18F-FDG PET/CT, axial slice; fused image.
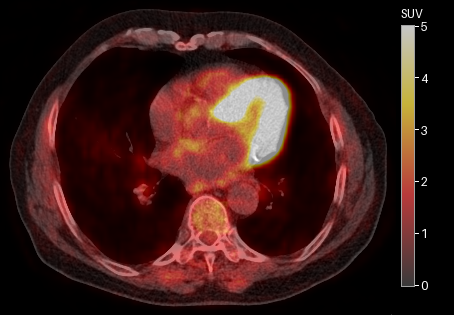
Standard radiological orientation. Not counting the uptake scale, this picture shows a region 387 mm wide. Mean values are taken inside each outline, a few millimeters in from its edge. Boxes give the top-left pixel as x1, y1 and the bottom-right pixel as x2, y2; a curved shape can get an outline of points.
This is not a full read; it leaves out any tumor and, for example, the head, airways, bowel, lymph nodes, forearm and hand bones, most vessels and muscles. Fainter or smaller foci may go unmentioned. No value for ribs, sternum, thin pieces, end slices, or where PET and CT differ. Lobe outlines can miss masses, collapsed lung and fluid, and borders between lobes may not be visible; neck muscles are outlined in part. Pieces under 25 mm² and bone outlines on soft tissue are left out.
The slice passes through the chest.
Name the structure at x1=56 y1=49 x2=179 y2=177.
Right middle lobe, SUVmean 0.5.
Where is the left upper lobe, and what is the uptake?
Outline 240,49 270,53 301,73 312,87 332,140 333,154 324,143 320,143 313,157 305,154 281,165 263,163 277,152 285,137 290,103 285,90 272,74 256,63 228,54; SUVmean 0.5.
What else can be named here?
Left deep back muscles: x1=216 y1=257 x2=264 y2=283; SUVmean 1.2
Right ribs: x1=48 y1=104 x2=58 y2=146 and outline 56,183 61,187 68,211 75,221 76,234 81,240 72,233 63,216 54,191 and x1=154 y1=237 x2=183 y2=264 and x1=102 y1=260 x2=138 y2=276
Myocardium: outline 259,83 278,87 289,107 278,143 262,154 251,149 265,139 273,126 276,119 273,100 260,96 241,117 233,117 225,111 226,104; above SUV 5, the top of the scale
Right atrium: x1=146 y1=83 x2=182 y2=139; SUVmean 1.3
Right deep back muscles: x1=148 y1=258 x2=204 y2=286; SUVmean 1.5
Aorta: x1=183 y1=101 x2=218 y2=134 and x1=228 y1=183 x2=258 y2=214; SUVmean 1.7
Sternum: x1=175 y1=38 x2=196 y2=49
Right ventricle: x1=182 y1=63 x2=258 y2=105; SUVmean 2.4
Vertebrae (parts of two levels): x1=177 y1=197 x2=239 y2=263 and x1=205 y1=254 x2=215 y2=271; SUVmean 2.2
Left ventricle: x1=220 y1=97 x2=275 y2=148; SUVmean 4.4
Left lower lobe: x1=237 y1=144 x2=335 y2=254; SUVmean 0.5
Right lower lobe: x1=62 y1=167 x2=188 y2=263; SUVmean 0.4
Left atrium: x1=163 y1=133 x2=248 y2=185; SUVmean 1.5
Right upper lobe: x1=86 y1=49 x2=124 y2=76
Left ribs: x1=277 y1=52 x2=319 y2=92 and x1=331 y1=118 x2=342 y2=149 and x1=334 y1=166 x2=344 y2=205 and outline 328,224 330,224 329,231 312,253 304,259 294,260 303,253 306,246 312,243 314,238 and outline 232,228 246,246 262,255 264,259 251,260 243,257 229,237